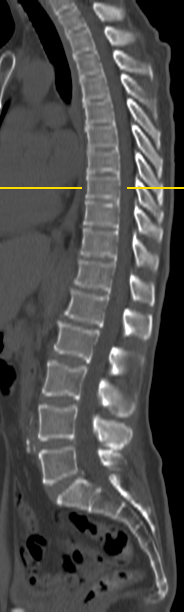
Sagittal CT along the spine; the yellow line, broken over the vertebra, marks the level of the next picture.
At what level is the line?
The line crosses the T9 vertebral body.
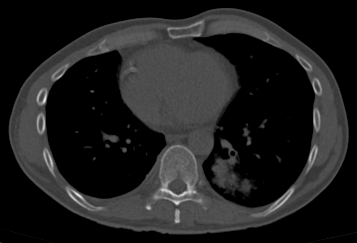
CT, axial slice, bone window.
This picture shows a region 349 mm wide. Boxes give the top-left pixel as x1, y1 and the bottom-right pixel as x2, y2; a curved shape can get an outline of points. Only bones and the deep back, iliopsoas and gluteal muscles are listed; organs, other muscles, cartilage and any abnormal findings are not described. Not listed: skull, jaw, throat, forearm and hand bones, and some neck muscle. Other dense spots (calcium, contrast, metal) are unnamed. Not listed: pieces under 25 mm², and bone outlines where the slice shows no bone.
[{"structure": "part of T8", "location": "x1=175 y1=209 x2=179 y2=222"}, {"structure": "T9 vertebra", "location": "x1=154 y1=145 x2=208 y2=205"}, {"structure": "left 4th rib", "location": "x1=263 y1=32 x2=274 y2=44"}, {"structure": "left 5th rib", "location": "x1=295 y1=54 x2=311 y2=70"}, {"structure": "left 6th rib", "location": "x1=312 y1=79 x2=320 y2=95"}, {"structure": "left 7th rib", "location": "x1=314 y1=108 x2=319 y2=130"}, {"structure": "left 8th rib", "location": "x1=306 y1=145 x2=317 y2=171"}, {"structure": "left 9th rib", "location": "x1=252 y1=186 x2=294 y2=216"}, {"structure": "right 4th rib", "location": "x1=89 y1=40 x2=108 y2=55"}, {"structure": "right 5th rib", "location": "x1=52 y1=63 x2=68 y2=79"}, {"structure": "right 6th rib", "location": "x1=37 y1=88 x2=46 y2=104"}, {"structure": "right 7th rib", "location": "x1=37 y1=112 x2=45 y2=133"}, {"structure": "right 8th rib", "location": "x1=43 y1=148 x2=54 y2=175"}, {"structure": "right 9th rib", "location": "x1=66 y1=186 x2=102 y2=210"}, {"structure": "sternum", "location": "x1=167 y1=21 x2=203 y2=38"}, {"structure": "left deep back muscles", "location": "x1=183 y1=203 x2=231 y2=222"}, {"structure": "right deep back muscles", "location": "x1=124 y1=202 x2=173 y2=219"}]